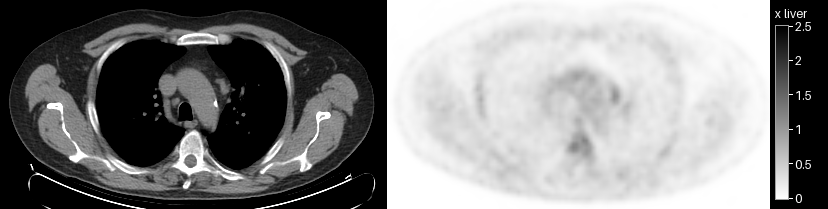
FDG PET/CT, axial slice; CT on the left, PET in inverted gray scale on the right.
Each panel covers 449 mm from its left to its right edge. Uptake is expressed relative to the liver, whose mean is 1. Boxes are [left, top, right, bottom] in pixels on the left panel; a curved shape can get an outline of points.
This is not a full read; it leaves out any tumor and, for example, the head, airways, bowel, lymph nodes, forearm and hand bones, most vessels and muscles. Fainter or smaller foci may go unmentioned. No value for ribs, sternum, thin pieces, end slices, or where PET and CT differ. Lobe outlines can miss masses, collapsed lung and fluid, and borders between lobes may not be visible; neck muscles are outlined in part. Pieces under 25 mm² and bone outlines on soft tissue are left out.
The slice passes through the chest.
[{"structure": "left upper lobe", "location": "[208, 39, 286, 169]", "uptake": "mean uptake 0.2 times the liver's"}, {"structure": "right upper lobe", "location": "[96, 40, 185, 166]", "uptake": "mean uptake 0.3 times the liver's"}, {"structure": "aorta", "location": "[178, 69, 217, 126]", "uptake": "mean uptake 0.7 times the liver's"}, {"structure": "left deep back muscles", "location": "[192, 172, 216, 187]", "uptake": "mean uptake 0.4 times the liver's"}, {"structure": "right deep back muscles", "location": "[156, 169, 183, 185]", "uptake": "mean uptake 0.3 times the liver's"}, {"structure": "left scapula", "location": "outline 318,112 328,112 329,116 319,122 317,135 307,148 306,158 310,167 301,170 300,162 292,160 280,163 282,166 274,164 263,172 262,170 268,164 287,161 305,150 316,133"}, {"structure": "right scapula", "location": "outline 57,102 62,105 64,127 76,145 86,154 107,159 113,165 113,169 96,158 82,157 77,161 70,158 76,152 76,147 63,130 60,112 48,107 49,103"}, {"structure": "sternum", "location": "[177, 33, 217, 44]"}, {"structure": "vertebrae (parts of two levels)", "location": "outline 190,132 199,135 202,160 214,169 214,174 199,170 188,175 177,167 165,167 178,160 181,141 and [183, 180, 189, 188]", "uptake": "mean uptake 1.0 times the liver's"}, {"structure": "right ribs", "location": "[98, 43, 118, 68] and [89, 103, 97, 132] and [113, 159, 146, 173]"}, {"structure": "left ribs", "location": "outline 268,45 273,47 278,53 286,67 290,86 289,93 281,67 and [263, 139, 281, 162] and outline 205,151 223,169 236,173 241,177 229,179 223,176 205,156"}]